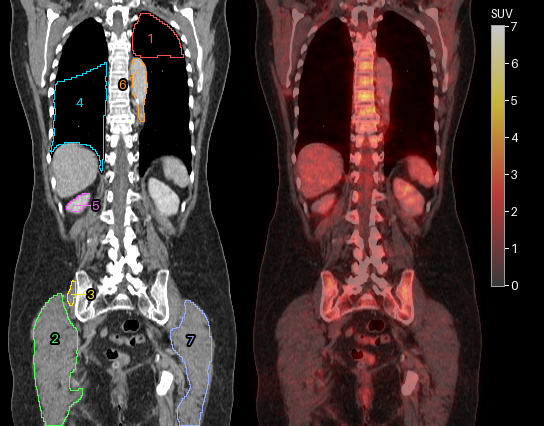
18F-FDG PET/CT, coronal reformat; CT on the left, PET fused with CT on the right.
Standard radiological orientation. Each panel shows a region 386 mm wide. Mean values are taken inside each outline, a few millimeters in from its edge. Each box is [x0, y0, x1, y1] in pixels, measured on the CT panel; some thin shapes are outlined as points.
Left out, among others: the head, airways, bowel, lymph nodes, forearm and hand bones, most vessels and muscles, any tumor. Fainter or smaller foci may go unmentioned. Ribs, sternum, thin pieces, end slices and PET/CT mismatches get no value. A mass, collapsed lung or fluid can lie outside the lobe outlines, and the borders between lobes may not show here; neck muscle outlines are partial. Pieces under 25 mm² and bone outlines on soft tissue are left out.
The plane lies in the back part of the trunk.
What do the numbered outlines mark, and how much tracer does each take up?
1: left upper lobe, SUVmean about 0.4, well below the liver
2: right gluteus maximus, SUVmean about 0.7
3: right gluteus medius
4: right lower lobe, SUVmean about 0.4, well below the liver
5: right kidney, SUVmean about 1.7, below the liver
6: aorta, SUVmean about 1.6, below the liver
7: left gluteus maximus, SUVmean about 0.7
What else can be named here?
Left kidney: [148, 176, 179, 215]; SUVmean about 2.5, above the liver
Liver: [52, 145, 97, 196]; SUVmean about 2.1
Left lower lobe: [139, 56, 190, 174]; SUVmean about 0.5, well below the liver
Right upper lobe: [56, 19, 106, 82]; SUVmean about 0.4, well below the liver
Spleen: [163, 158, 187, 187]; SUVmean about 2.4, similar to the liver
Left deep back muscles: [137, 221, 166, 267] and [123, 0, 130, 5]; SUVmean about 0.7
Right deep back muscles: [80, 251, 106, 277] and [96, 0, 110, 8]; SUVmean about 0.5
Left gluteus medius: [168, 278, 181, 316]; SUVmean about 0.7
Left ilium: [151, 268, 167, 324]; SUVmean about 2.5
Left ischium: [156, 372, 172, 395]; SUVmean about 1.4
Right ilium: [74, 270, 91, 320]; SUVmean about 2.4
Sacrum: [90, 283, 132, 316] and [127, 285, 152, 318]; SUVmean about 2.0
Left scapula: outline 185,6 191,6 192,23 200,45 200,70 202,73 200,91 198,91 197,87 200,76 197,65 198,51 192,24 182,14 178,14 174,10 174,8 178,8 179,11; SUVmean about 1.2
Right scapula: outline 48,8 50,8 52,11 56,11 57,13 63,11 64,14 62,14 61,16 59,14 49,26 45,51 45,72 43,75 44,83 41,85 41,73 45,65 44,53 46,34 48,29; SUVmean about 0.8
Vertebrae (parts of 18 levels): [112, 0, 120, 3] and [130, 0, 138, 7] and [95, 2, 101, 8] and [107, 6, 127, 16] and [123, 13, 127, 25] and [106, 15, 111, 25] and [110, 32, 128, 44] and [109, 47, 128, 59] and [109, 60, 127, 74] and [109, 75, 128, 89] and [109, 90, 128, 102] and [109, 103, 132, 117] and [110, 120, 131, 132] and [110, 135, 118, 145] and [124, 135, 131, 145] and [109, 152, 114, 164] and [128, 152, 132, 162] and [109, 171, 113, 181] and [128, 171, 132, 181] and [126, 190, 140, 202] and [107, 191, 112, 202] and [124, 206, 136, 224] and [100, 210, 112, 222] and [123, 227, 134, 256] and outline 109,229 111,229 112,234 116,238 118,244 116,258 114,246 111,245 109,241 103,241 109,232 and outline 135,244 138,253 134,257 136,273 133,273 129,264 123,262 120,266 120,273 113,275 112,266 115,263 107,252 109,248 112,248 114,260 118,263 121,257 125,255 130,259 132,258 132,250 and [107, 263, 111, 271] and [137, 263, 142, 271] and [107, 274, 122, 284] and [126, 274, 141, 288]; SUVmean about 2.9
Right ribs: [63, 26, 71, 35] and [105, 32, 109, 37] and [108, 43, 110, 50] and [56, 45, 61, 53] and [52, 60, 56, 67] and [50, 73, 54, 82] and [48, 88, 53, 97] and [49, 107, 53, 117] and [107, 116, 109, 123] and [49, 129, 52, 140] and [106, 135, 109, 140] and [46, 152, 49, 162] and [105, 154, 108, 162] and [52, 178, 54, 187] and [59, 203, 61, 211]
Left ribs: [131, 17, 136, 20] and [170, 21, 178, 29] and [127, 30, 130, 37] and [181, 36, 185, 42] and [128, 43, 130, 50] and [184, 49, 189, 57] and [186, 64, 190, 72] and [187, 79, 192, 85] and [188, 96, 192, 108] and [131, 116, 133, 121] and [189, 122, 192, 132] and [132, 133, 136, 140] and [191, 146, 194, 153] and [133, 152, 137, 160] and [190, 171, 192, 181] and [182, 203, 184, 209]